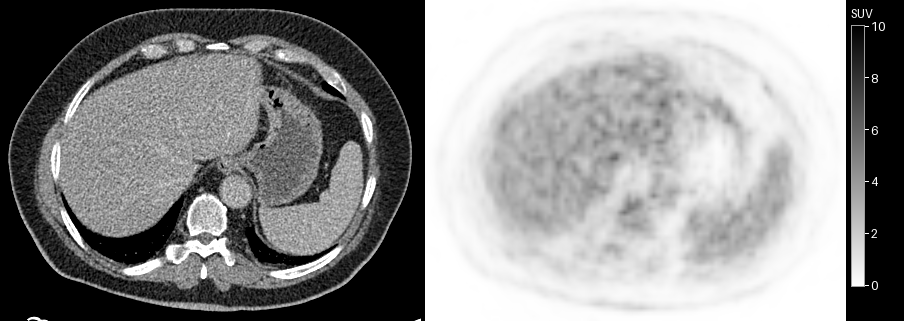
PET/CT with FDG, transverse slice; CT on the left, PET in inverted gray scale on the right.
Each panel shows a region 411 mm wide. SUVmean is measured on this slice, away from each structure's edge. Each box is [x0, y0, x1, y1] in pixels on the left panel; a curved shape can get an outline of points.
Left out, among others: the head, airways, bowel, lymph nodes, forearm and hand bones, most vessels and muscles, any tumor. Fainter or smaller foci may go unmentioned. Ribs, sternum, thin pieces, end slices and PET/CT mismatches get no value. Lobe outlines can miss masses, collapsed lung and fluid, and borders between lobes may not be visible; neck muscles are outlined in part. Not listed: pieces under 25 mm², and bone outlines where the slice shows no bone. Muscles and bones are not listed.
Lower chest and upper abdomen.
| Structure | Location | Uptake |
|---|---|---|
| liver | [61, 55, 265, 235] | mean SUV 3.2 |
| lower lobe of the left lung | outline 249,227 253,227 254,234 268,247 267,252 273,261 284,261 289,255 313,257 324,252 299,265 261,262 249,243 246,234 | - |
| lower lobe of the right lung | outline 180,198 182,203 164,245 148,259 136,263 118,262 92,248 83,239 64,205 65,201 74,217 91,232 108,238 127,238 156,226 | mean SUV 1.4, below the liver |
| upper lobe of the left lung | [323, 83, 339, 95] | - |
| spleen | [258, 141, 362, 254] | mean SUV 3.1, similar to the liver |
| stomach with its contents | [241, 86, 322, 205] | mean SUV 1.4, below the liver |
| aorta | [220, 175, 251, 208] | mean SUV 2.9, similar to the liver |
| IVC | [178, 164, 197, 185] | - |